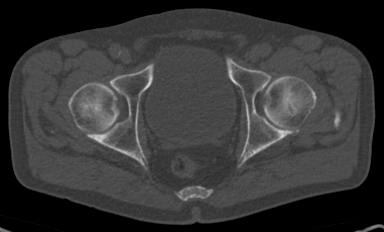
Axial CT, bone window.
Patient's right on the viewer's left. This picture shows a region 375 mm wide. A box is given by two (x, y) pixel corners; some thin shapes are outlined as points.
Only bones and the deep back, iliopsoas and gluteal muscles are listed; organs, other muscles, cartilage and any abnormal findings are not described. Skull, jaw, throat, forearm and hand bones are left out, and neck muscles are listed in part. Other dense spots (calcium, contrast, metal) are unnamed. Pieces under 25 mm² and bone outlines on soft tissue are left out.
Pelvic level.
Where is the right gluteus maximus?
At (29, 144)-(171, 208).
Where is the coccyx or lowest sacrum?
At (177, 186)-(211, 200).
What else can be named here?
Right femur: (68, 81)-(119, 133)
Left gluteus medius: (324, 133)-(339, 143)
Right gluteus medius: (24, 86)-(54, 143)
Left gluteus maximus: (215, 141)-(356, 205)
Right iliopsoas muscle: (76, 50)-(111, 74)
Right pelvic bone around the acetabulum: outline (152, 62) (151, 85) (140, 95) (137, 113) (137, 137) (145, 156) (141, 165) (136, 158) (103, 145) (87, 133) (108, 126) (117, 116) (117, 119) (122, 118) (127, 112) (126, 98) (109, 88) (110, 79) (139, 72)
Left pelvic bone around the acetabulum: outline (226, 56) (241, 67) (260, 70) (271, 76) (271, 85) (254, 96) (254, 108) (264, 118) (266, 115) (284, 126) (293, 127) (293, 132) (253, 154) (242, 165) (238, 159) (247, 135) (246, 106) (240, 87) (227, 75)
Left femur: (263, 75)-(317, 129) and (333, 111)-(340, 127)
Right gluteus minimus: outline (49, 98) (57, 117) (74, 130) (79, 138) (70, 137) (50, 125) (44, 114) (44, 107)
Left iliopsoas muscle: (266, 47)-(305, 72)